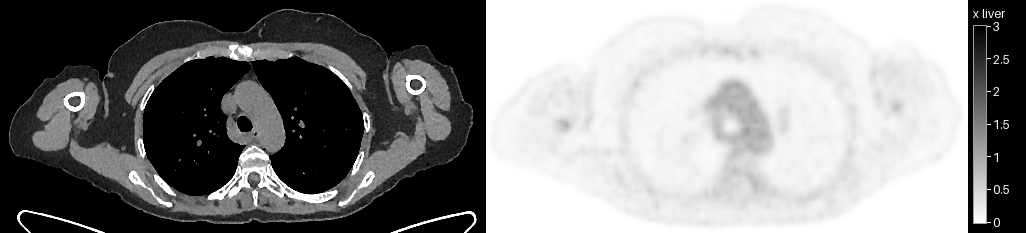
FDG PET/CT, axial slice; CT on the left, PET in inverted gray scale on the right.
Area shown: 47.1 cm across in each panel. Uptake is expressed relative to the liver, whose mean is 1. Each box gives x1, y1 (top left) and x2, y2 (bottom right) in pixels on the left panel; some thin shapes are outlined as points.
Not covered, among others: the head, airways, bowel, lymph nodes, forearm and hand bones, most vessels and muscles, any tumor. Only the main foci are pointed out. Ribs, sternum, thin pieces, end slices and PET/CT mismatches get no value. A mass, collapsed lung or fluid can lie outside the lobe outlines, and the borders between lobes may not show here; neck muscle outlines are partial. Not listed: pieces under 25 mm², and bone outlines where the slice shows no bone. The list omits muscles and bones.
The slice passes through the chest.
The left lower lobe is at x1=272 y1=151 x2=354 y2=193, mean uptake 0.1 times the liver's. Right lower lobe at outline 238,153 234,173 222,187 205,195 187,195 181,191 211,176. The left upper lobe is at x1=253 y1=57 x2=363 y2=159, mean uptake 0.1 times the liver's. The right upper lobe is at x1=143 y1=56 x2=249 y2=190, mean uptake 0.1 times the liver's. Aorta, x1=235 y1=80 x2=285 y2=152, mean uptake 0.9 times the liver's.